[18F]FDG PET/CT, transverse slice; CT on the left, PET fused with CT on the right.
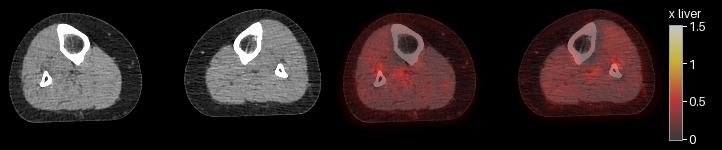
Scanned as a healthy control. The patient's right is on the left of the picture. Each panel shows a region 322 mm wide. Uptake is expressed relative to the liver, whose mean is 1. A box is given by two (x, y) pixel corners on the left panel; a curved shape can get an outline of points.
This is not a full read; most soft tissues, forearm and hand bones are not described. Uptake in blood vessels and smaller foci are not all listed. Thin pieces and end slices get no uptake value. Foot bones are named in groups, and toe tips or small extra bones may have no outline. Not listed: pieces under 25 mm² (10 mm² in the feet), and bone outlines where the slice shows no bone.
Lower legs.
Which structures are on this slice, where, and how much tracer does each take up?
Left fibula at (275, 64)-(286, 77). The right fibula is at (40, 71)-(51, 86). The left tibia is at (233, 22)-(262, 63), mean uptake 0.1 times the liver's. The right tibia is at (57, 24)-(89, 64), mean uptake 0.1 times the liver's.